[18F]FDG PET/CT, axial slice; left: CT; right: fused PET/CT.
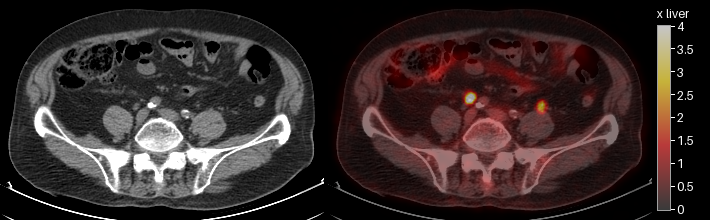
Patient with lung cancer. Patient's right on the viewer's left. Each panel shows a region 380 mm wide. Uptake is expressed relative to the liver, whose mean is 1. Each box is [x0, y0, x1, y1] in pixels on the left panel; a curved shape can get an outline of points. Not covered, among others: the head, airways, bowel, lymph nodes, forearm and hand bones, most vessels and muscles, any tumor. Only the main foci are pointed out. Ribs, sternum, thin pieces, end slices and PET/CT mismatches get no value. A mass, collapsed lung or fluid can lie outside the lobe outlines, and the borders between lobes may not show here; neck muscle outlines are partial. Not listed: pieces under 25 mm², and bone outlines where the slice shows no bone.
The slice passes through the pelvis.
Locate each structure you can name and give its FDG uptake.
| Structure | Location | Uptake |
|---|---|---|
| left iliac artery | [180, 109, 191, 118] | - |
| right iliac artery | [148, 97, 160, 108] | - |
| left iliac vein | [158, 109, 179, 121] | - |
| right common iliac vein | [136, 109, 147, 123] | - |
| left deep back muscles | [166, 172, 191, 196] | mean uptake 0.4 times the liver's |
| right deep back muscles | [122, 170, 154, 196] | mean uptake 0.4 times the liver's |
| left gluteus medius | [214, 141, 276, 179] | mean uptake 0.3 times the liver's |
| right gluteus medius | outline 46,138 53,138 88,157 98,167 100,177 66,163 46,147 | mean uptake 0.4 times the liver's |
| left psoas | [190, 111, 223, 139] | mean uptake 0.4 times the liver's |
| left iliacus | [216, 136, 249, 147] | - |
| right psoas | [104, 107, 131, 136] | mean uptake 0.4 times the liver's |
| right iliacus | [78, 137, 100, 146] | - |
| left ilium | outline 279,116 289,127 285,142 279,144 275,140 268,140 225,156 214,168 209,183 200,192 194,192 196,176 211,149 226,149 245,144 263,133 | mean uptake 0.5 times the liver's |
| right ilium | outline 42,107 68,138 86,148 107,151 116,167 116,191 105,182 102,170 89,155 58,137 39,134 35,127 35,116 | mean uptake 0.5 times the liver's |
| sacrum | [186, 149, 208, 163] and [108, 150, 128, 166] and [135, 155, 145, 167] and [173, 154, 184, 164] | - |
| vertebra | [135, 119, 182, 151] and outline 171,159 177,163 179,168 165,167 162,170 160,181 156,180 155,171 152,168 139,169 145,161 154,167 160,168 | mean uptake 0.7 times the liver's |
There is increased uptake outside the named organs at [137, 92, 147, 103] and [210, 101, 216, 111] (brightest of these: peak over 4 x liver, where the scale ends).